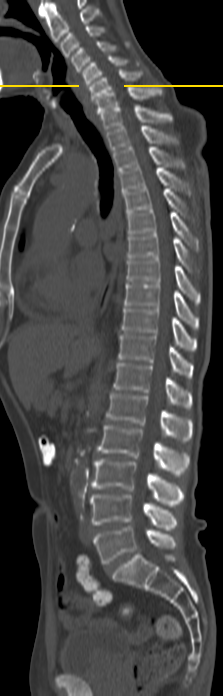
The yellow line on this side view shows where the following axial slice lies.
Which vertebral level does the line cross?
Level: C6.
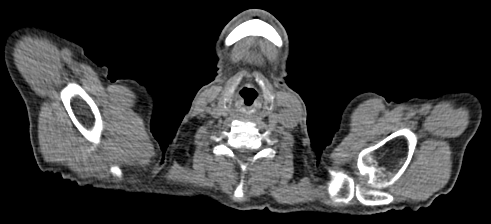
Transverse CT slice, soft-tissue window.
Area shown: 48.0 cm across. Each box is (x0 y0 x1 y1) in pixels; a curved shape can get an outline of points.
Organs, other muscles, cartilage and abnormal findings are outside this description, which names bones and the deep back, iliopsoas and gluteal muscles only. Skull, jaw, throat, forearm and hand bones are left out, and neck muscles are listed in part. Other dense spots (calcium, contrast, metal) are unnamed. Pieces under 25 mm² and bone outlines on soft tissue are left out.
C6 at (221 128 274 147) and (212 135 220 140). Part of C7 at (214 144 233 154) and (255 149 274 157) and (235 186 242 196). Left clavicle: (328 172 354 201). Left humerus: (358 129 416 189). Right humerus at (61 83 102 146). Left scapula at (355 182 391 205). The right scapula is at (111 168 120 175). The left paraspinal muscles (part) are at (249 163 274 190). Right paraspinal muscles (part): (204 160 234 185).